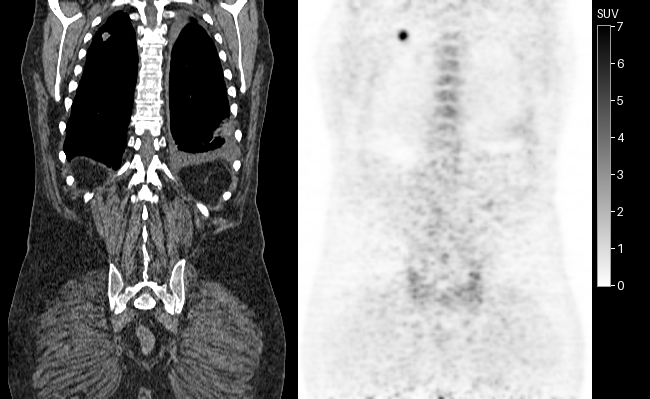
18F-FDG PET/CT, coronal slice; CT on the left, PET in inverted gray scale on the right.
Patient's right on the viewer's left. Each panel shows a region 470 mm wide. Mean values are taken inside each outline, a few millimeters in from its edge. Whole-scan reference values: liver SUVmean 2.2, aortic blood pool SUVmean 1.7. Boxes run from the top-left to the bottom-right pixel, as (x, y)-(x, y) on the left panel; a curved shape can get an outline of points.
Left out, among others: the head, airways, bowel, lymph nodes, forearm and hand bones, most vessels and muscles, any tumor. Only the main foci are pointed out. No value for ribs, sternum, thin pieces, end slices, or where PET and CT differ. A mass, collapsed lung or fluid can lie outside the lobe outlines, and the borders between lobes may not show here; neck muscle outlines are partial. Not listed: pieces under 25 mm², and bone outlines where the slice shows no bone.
The plane lies in the back part of the trunk.
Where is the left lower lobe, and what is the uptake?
At (169, 26)-(228, 151); SUVmean 0.5, well below the liver.
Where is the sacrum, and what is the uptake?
Outline (144, 272) (146, 273) (147, 281) (156, 283) (157, 287) (165, 285) (166, 293) (174, 298) (172, 314) (166, 310) (166, 305) (153, 288) (146, 284) (139, 287) (124, 303) (124, 308) (116, 314) (116, 300) (119, 294) (124, 294) (126, 287) (133, 287) (143, 281) and (133, 294)-(154, 308); SUVmean 2.0.
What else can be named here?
Left gluteus maximus: (172, 283)-(258, 398); SUVmean 0.8
Right ilium: (108, 262)-(122, 308); SUVmean 2.3
Left ribs: (174, 0)-(191, 3) and (164, 11)-(173, 18) and (204, 15)-(212, 23) and (162, 24)-(166, 33) and (215, 34)-(221, 42) and (219, 51)-(225, 61) and (224, 69)-(230, 80) and (229, 86)-(234, 96) and (231, 105)-(236, 117) and (235, 131)-(240, 141) and (159, 137)-(164, 145) and (234, 161)-(239, 169) and (162, 165)-(169, 175) and (224, 191)-(229, 199) and (199, 204)-(208, 214)
Left deep back muscles: (149, 191)-(190, 280); SUVmean 1.1
Right scapula: outline (48, 0) (57, 0) (61, 12) (68, 19) (78, 13) (79, 15) (78, 18) (66, 26) (64, 32) (58, 64) (58, 98) (55, 96) (55, 84) (63, 26) (51, 10); SUVmean 1.0
Left scapula: outline (221, 0) (224, 0) (227, 4) (234, 4) (236, 0) (246, 0) (236, 17) (240, 45) (240, 65) (244, 84) (243, 91) (240, 89) (239, 45) (235, 21) (230, 11) (219, 5) (218, 2); SUVmean 0.8
Left gluteus medius: (186, 264)-(199, 280)
Left upper lobe: (177, 22)-(197, 40) and (201, 30)-(215, 51)
Right lower lobe: (63, 56)-(137, 168); SUVmean 0.5, well below the liver
Left ilium: (169, 259)-(184, 312); SUVmean 2.5
Right upper lobe: (86, 11)-(137, 63); SUVmean 0.5, well below the liver
Right ribs: (112, 0)-(126, 5) and (130, 13)-(138, 20) and (91, 17)-(99, 27) and (138, 26)-(142, 35) and (84, 34)-(90, 42) and (138, 39)-(140, 46) and (79, 49)-(83, 59) and (74, 66)-(80, 76) and (68, 81)-(76, 91) and (65, 97)-(71, 111) and (132, 118)-(133, 123) and (59, 122)-(64, 134) and (128, 137)-(133, 145) and (59, 152)-(64, 162) and (119, 161)-(129, 173) and (67, 176)-(71, 184) and (84, 193)-(91, 201)
Right deep back muscles: (93, 189)-(142, 284); SUVmean 1.1
Vertebrae (parts of 16 levels): (128, 0)-(144, 10) and (154, 0)-(170, 8) and (139, 9)-(146, 25) and (157, 9)-(162, 25) and (141, 28)-(163, 42) and (141, 45)-(162, 59) and (140, 58)-(161, 74) and (138, 75)-(161, 89) and (135, 88)-(162, 102) and (134, 105)-(160, 119) and (135, 122)-(159, 136) and (134, 139)-(139, 149) and (154, 139)-(158, 149) and (130, 155)-(143, 181) and (147, 155)-(161, 183) and (154, 172)-(161, 188) and (128, 174)-(135, 186) and (136, 185)-(151, 199) and (131, 195)-(134, 201) and (153, 195)-(157, 201) and (142, 206)-(146, 218) and (143, 225)-(146, 241) and (142, 244)-(149, 259) and (144, 260)-(146, 269); SUVmean 2.2
Right gluteus maximus: (40, 272)-(118, 398); SUVmean 0.8
A focus of increased uptake lies in the right lung field, in or next to the right upper lobe, at (100, 30)-(109, 40); peak above SUV 7, the top of the scale.